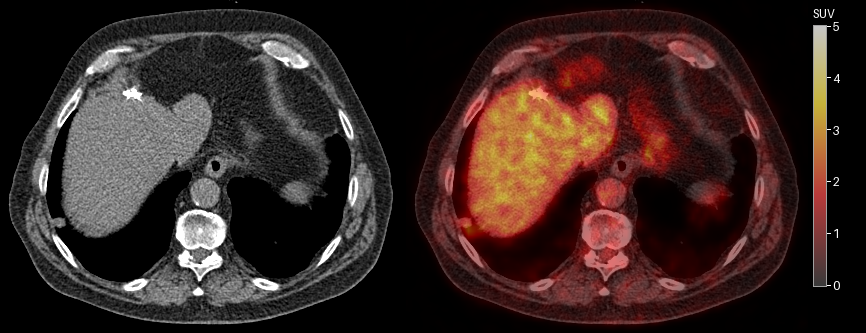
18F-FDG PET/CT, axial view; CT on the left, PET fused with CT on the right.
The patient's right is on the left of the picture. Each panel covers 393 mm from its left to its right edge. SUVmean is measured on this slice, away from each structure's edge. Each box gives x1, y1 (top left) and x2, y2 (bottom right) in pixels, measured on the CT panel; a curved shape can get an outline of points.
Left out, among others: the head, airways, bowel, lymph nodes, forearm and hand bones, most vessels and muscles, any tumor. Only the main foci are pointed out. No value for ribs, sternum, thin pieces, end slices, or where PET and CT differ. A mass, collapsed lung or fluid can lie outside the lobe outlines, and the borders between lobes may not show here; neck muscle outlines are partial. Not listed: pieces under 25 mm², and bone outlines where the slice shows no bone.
Level of the lung bases and upper abdomen.
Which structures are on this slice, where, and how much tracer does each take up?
[{"structure": "liver", "location": "x1=62 y1=81 x2=211 y2=236", "uptake": "SUVmean about 2.7"}, {"structure": "left lower lobe", "location": "x1=228 y1=135 x2=348 y2=277", "uptake": "SUVmean about 0.3, well below the liver"}, {"structure": "right lower lobe", "location": "outline 182,173 188,173 188,180 173,200 175,217 167,248 138,276 115,280 92,273 62,239 78,235 99,247 125,240 139,228 157,193 and outline 68,118 59,155 59,213 51,216 46,197 49,167 55,141", "uptake": "SUVmean about 0.4, well below the liver"}, {"structure": "spleen", "location": "x1=280 y1=181 x2=312 y2=205"}, {"structure": "stomach", "location": "x1=240 y1=120 x2=262 y2=151"}, {"structure": "aorta", "location": "x1=189 y1=178 x2=219 y2=206", "uptake": "SUVmean about 1.6, below the liver"}, {"structure": "inferior vena cava", "location": "x1=166 y1=153 x2=179 y2=165"}, {"structure": "left deep back muscles", "location": "x1=205 y1=272 x2=253 y2=302", "uptake": "SUVmean about 0.8"}, {"structure": "right deep back muscles", "location": "x1=143 y1=270 x2=191 y2=302", "uptake": "SUVmean about 0.8"}, {"structure": "vertebrae (parts of three levels)", "location": "x1=177 y1=210 x2=224 y2=259 and x1=203 y1=250 x2=221 y2=262 and outline 180,258 194,264 213,263 219,260 221,263 206,271 199,280 196,272 190,266 180,265 and x1=194 y1=287 x2=202 y2=294", "uptake": "SUVmean about 1.3"}, {"structure": "right ribs", "location": "x1=59 y1=90 x2=81 y2=125 and x1=40 y1=164 x2=47 y2=191 and x1=52 y1=234 x2=74 y2=265 and x1=122 y1=279 x2=147 y2=289"}, {"structure": "left ribs", "location": "x1=339 y1=109 x2=352 y2=137 and x1=349 y1=175 x2=356 y2=203 and x1=319 y1=235 x2=341 y2=263 and x1=252 y1=278 x2=279 y2=289"}]